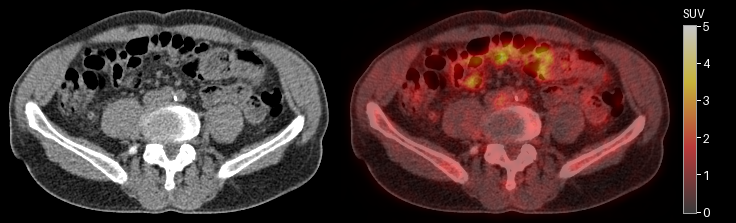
[18F]FDG PET/CT, transverse slice; CT on the left, PET fused with CT on the right.
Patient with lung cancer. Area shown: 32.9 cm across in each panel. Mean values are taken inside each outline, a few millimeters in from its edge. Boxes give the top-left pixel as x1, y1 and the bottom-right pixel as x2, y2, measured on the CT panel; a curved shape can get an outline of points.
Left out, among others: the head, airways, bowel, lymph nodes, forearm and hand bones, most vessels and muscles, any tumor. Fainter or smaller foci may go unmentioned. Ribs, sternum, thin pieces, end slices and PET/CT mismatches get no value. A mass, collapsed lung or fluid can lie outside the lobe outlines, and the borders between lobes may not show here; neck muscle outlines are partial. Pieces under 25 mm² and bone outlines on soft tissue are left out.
Level of the iliac crests.
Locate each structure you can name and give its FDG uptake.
| Structure | Location | Uptake |
|---|---|---|
| left deep back muscles | x1=178 y1=163 x2=217 y2=205 | SUVmean about 0.7 |
| right deep back muscles | x1=128 y1=161 x2=164 y2=205 | SUVmean about 0.7 |
| left gluteus medius | x1=243 y1=149 x2=284 y2=174 | - |
| right gluteus medius | outline 38,137 47,138 88,161 104,174 104,179 89,179 64,168 44,153 | SUVmean about 0.7 |
| left psoas | x1=206 y1=104 x2=240 y2=140 | SUVmean about 0.7 |
| right psoas | x1=101 y1=98 x2=140 y2=139 | SUVmean about 0.9 |
| right iliacus | x1=75 y1=138 x2=100 y2=150 | - |
| left ilium | outline 298,115 304,115 304,123 291,139 252,160 231,176 218,177 218,171 226,161 273,140 | SUVmean about 1.3 |
| right ilium | outline 31,100 58,134 116,161 127,179 122,184 115,182 87,159 31,127 26,114 26,103 | SUVmean about 1.3 |
| vertebrae (parts of two levels) | x1=172 y1=106 x2=199 y2=139 and x1=143 y1=144 x2=160 y2=162 and x1=181 y1=144 x2=194 y2=159 and x1=129 y1=146 x2=136 y2=153 and x1=151 y1=149 x2=191 y2=188 | SUVmean about 1.3 |